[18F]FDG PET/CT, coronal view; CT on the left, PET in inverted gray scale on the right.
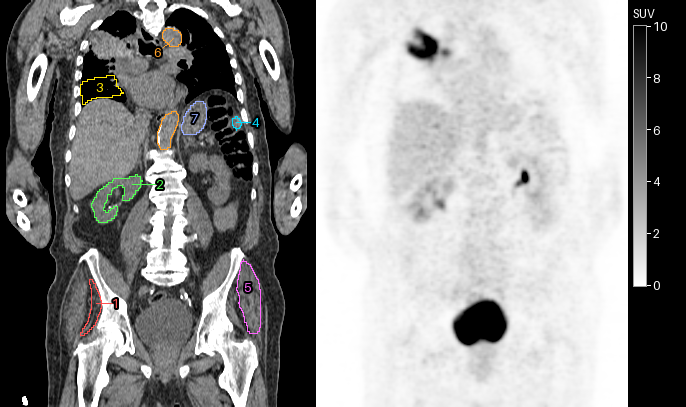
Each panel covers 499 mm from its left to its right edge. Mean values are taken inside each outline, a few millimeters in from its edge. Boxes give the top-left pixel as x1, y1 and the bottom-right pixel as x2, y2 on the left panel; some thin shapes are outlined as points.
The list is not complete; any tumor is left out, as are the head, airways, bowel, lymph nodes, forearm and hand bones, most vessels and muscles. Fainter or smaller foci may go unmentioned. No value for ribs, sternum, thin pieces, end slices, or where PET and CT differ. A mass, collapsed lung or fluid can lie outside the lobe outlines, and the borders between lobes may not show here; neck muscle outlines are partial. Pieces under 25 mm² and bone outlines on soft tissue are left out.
The plane lies in the middle of the trunk.
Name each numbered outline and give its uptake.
1: right gluteus minimus, SUVmean 0.6
2: right kidney, SUVmean 2.8
3: right middle lobe, SUVmean 0.6
4: spleen
5: left gluteus medius, SUVmean 0.6
6: aorta, SUVmean 2.0
7: stomach, SUVmean 1.8
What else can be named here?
Left adrenal gland: x1=183 y1=139 x2=191 y2=149
Right adrenal gland: x1=135 y1=150 x2=140 y2=168
Urinary bladder: x1=136 y1=308 x2=185 y2=346 and x1=185 y1=311 x2=189 y2=320; peak above SUV 10, the top of the scale
Left kidney: x1=188 y1=154 x2=231 y2=203; SUVmean 2.3
Liver: x1=69 y1=99 x2=138 y2=200; SUVmean 2.1
Left lower lobe: x1=177 y1=54 x2=235 y2=102; SUVmean 0.5
Right lower lobe: x1=110 y1=94 x2=125 y2=102
Left upper lobe: x1=166 y1=9 x2=226 y2=80; SUVmean 0.6
Right upper lobe: x1=99 y1=11 x2=135 y2=46 and x1=82 y1=47 x2=114 y2=80; SUVmean 0.7
Pancreas: x1=206 y1=137 x2=213 y2=145
Left atrium: x1=129 y1=69 x2=172 y2=106; SUVmean 1.7
Right iliac vein: x1=140 y1=287 x2=145 y2=293
Inferior vena cava: x1=135 y1=113 x2=150 y2=142; SUVmean 2.1
Portal and splenic vein: x1=199 y1=135 x2=203 y2=140
Pulmonary artery: x1=166 y1=49 x2=192 y2=61 and x1=126 y1=58 x2=146 y2=72; SUVmean 1.9
Right gluteus medius: x1=63 y1=266 x2=88 y2=340; SUVmean 0.5
Left gluteus minimus: x1=226 y1=289 x2=243 y2=335; SUVmean 0.6
Left psoas: x1=185 y1=184 x2=210 y2=241; SUVmean 0.8
Left iliopsoas: x1=204 y1=259 x2=228 y2=293; SUVmean 0.8
Right psoas: x1=122 y1=189 x2=148 y2=275; SUVmean 0.7
Right iliopsoas: x1=99 y1=255 x2=128 y2=295; SUVmean 1.0
Left ilium and acetabulum: outline 232,248 239,248 243,254 234,277 229,283 224,302 224,312 231,323 231,331 228,333 218,331 209,338 215,349 213,353 195,353 197,328 202,318 202,300 218,287 226,277 230,267 230,251; SUVmean 0.8
Left inferior pubic (ischiopubic) ramus: x1=179 y1=366 x2=189 y2=378
Right ilium and acetabulum: outline 90,248 95,248 97,251 98,269 102,277 111,287 111,290 118,294 126,304 126,318 128,319 131,334 133,353 120,352 122,345 126,342 126,338 123,335 120,335 114,329 99,329 98,327 103,308 101,294 86,259 82,258 80,260 80,257; SUVmean 0.8
Right inferior pubic (ischiopubic) ramus: x1=141 y1=366 x2=150 y2=378
Sacrum: x1=145 y1=272 x2=184 y2=284; SUVmean 2.0
Left femur: x1=207 y1=328 x2=257 y2=406; SUVmean 0.6
Right femur: x1=74 y1=326 x2=123 y2=406; SUVmean 0.6
Left humerus: x1=260 y1=39 x2=278 y2=80; SUVmean 0.7
Right humerus: x1=27 y1=53 x2=46 y2=100; SUVmean 0.8
Left scapula: x1=210 y1=0 x2=240 y2=16; SUVmean 0.8
Right scapula: x1=60 y1=4 x2=92 y2=25; SUVmean 0.8
Vertebrae (parts of 9 levels): x1=138 y1=0 x2=149 y2=5 and x1=154 y1=0 x2=164 y2=5 and x1=140 y1=4 x2=165 y2=27 and x1=149 y1=28 x2=159 y2=35 and x1=152 y1=154 x2=176 y2=172 and x1=151 y1=173 x2=185 y2=196 and x1=153 y1=195 x2=184 y2=213 and x1=149 y1=212 x2=163 y2=232 and x1=172 y1=216 x2=187 y2=235 and x1=140 y1=227 x2=162 y2=247 and x1=171 y1=227 x2=196 y2=247 and x1=144 y1=244 x2=185 y2=271; SUVmean 1.5
Right ribs: x1=135 y1=13 x2=140 y2=18 and x1=91 y1=21 x2=101 y2=29 and x1=80 y1=41 x2=87 y2=50 and x1=77 y1=56 x2=81 y2=65 and x1=76 y1=71 x2=81 y2=80 and x1=74 y1=86 x2=79 y2=97 and x1=75 y1=103 x2=79 y2=115 and x1=69 y1=126 x2=74 y2=140 and x1=65 y1=150 x2=69 y2=160 and x1=65 y1=174 x2=69 y2=185 and x1=74 y1=204 x2=76 y2=211
Left ribs: outline 173,4 182,4 183,6 189,6 190,8 201,9 206,15 206,18 201,14 197,14 190,8 179,7 174,8 173,10 169,10 170,6 and x1=214 y1=28 x2=222 y2=37 and x1=226 y1=45 x2=231 y2=53 and x1=230 y1=60 x2=235 y2=67 and x1=235 y1=73 x2=240 y2=83 and x1=237 y1=90 x2=242 y2=102 and x1=241 y1=109 x2=246 y2=123 and x1=247 y1=133 x2=252 y2=147 and x1=253 y1=163 x2=257 y2=173 and x1=251 y1=189 x2=255 y2=198
On PET there is increased uptake at x1=136 y1=298 x2=190 y2=346, in or next to the urinary bladder (peak above SUV 10, the top of the scale). On PET there is increased uptake at x1=199 y1=169 x2=213 y2=187, in or next to the left kidney (peak above SUV 10, the top of the scale). Increased uptake in or close to the right kidney lies at x1=102 y1=208 x2=106 y2=215 and x1=119 y1=201 x2=127 y2=207; brightest of these: peak SUV 6.1 in this picture.
Increased uptake in the chest, right of the midline, next to the right upper lobe covers x1=89 y1=28 x2=135 y2=65 (peak above SUV 10, the top of the scale).